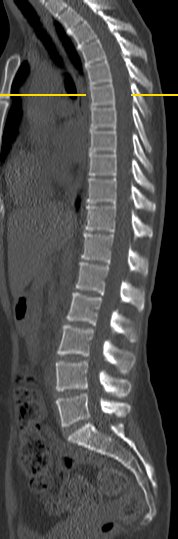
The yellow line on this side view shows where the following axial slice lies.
The slice is at T6.
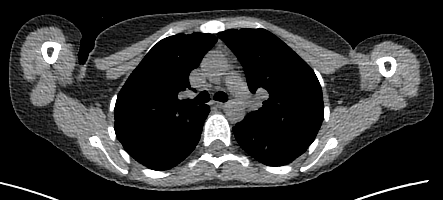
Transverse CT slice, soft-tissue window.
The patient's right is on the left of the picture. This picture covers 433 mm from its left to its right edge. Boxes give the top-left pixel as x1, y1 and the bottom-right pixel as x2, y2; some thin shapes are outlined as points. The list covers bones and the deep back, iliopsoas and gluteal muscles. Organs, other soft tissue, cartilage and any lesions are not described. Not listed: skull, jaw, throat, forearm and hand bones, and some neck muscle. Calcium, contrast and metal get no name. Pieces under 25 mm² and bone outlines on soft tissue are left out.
On this slice:
- T6: x1=204 y1=115 x2=229 y2=145 and x1=201 y1=155 x2=247 y2=166
- Left rib 3: x1=315 y1=69 x2=323 y2=85
- Left rib 4: x1=324 y1=107 x2=329 y2=120
- Left rib 5: x1=310 y1=139 x2=317 y2=152
- Left rib 6: x1=268 y1=166 x2=290 y2=174
- Right rib 2: x1=148 y1=29 x2=172 y2=49
- Right rib 3: x1=110 y1=95 x2=115 y2=109
- Right rib 4: x1=108 y1=127 x2=113 y2=138
- Right rib 5: x1=119 y1=150 x2=127 y2=162
- Right rib 6: x1=142 y1=169 x2=167 y2=177
- Sternum: x1=201 y1=21 x2=224 y2=32
- Left humerus: x1=377 y1=56 x2=396 y2=76
- Right humerus: x1=41 y1=41 x2=60 y2=63
- Left scapula: x1=301 y1=137 x2=336 y2=170
- Right scapula: x1=90 y1=136 x2=126 y2=173
- Left paraspinal muscles: x1=222 y1=163 x2=250 y2=177
- Right paraspinal muscles: x1=182 y1=163 x2=213 y2=177